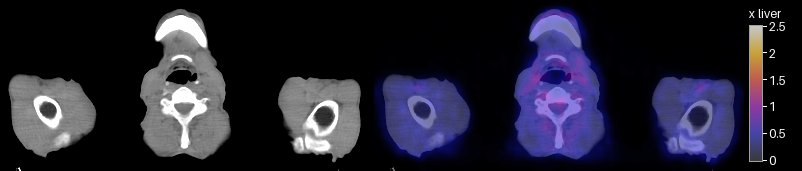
FDG PET/CT, axial view; left: CT; right: fused PET/CT.
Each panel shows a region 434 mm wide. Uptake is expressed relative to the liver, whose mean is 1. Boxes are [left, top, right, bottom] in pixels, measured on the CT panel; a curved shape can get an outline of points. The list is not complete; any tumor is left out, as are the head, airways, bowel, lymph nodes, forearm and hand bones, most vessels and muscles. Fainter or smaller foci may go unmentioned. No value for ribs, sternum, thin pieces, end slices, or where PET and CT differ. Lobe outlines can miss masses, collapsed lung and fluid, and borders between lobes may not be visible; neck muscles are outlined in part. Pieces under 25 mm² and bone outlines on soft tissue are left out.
Level of the middle cervical spine.
Left paraspinal muscles (part) at [192, 126, 205, 143]. Right paraspinal muscles (part) at [159, 123, 175, 142]. Left clavicle: [297, 140, 302, 145]. The left humerus is at [305, 100, 338, 138], about 0.2 x liver. Right humerus, [34, 95, 60, 127], about 0.3 x liver. Left scapula at [305, 132, 329, 149]. The cervical vertebrae (parts of three levels) are at [174, 87, 191, 101] and outline 173,94 181,101 175,102 173,107 183,116 187,116 195,105 185,101 192,94 197,100 207,99 204,103 205,110 194,115 185,128 173,115 163,112 161,100 171,101 and [181, 129, 188, 147].